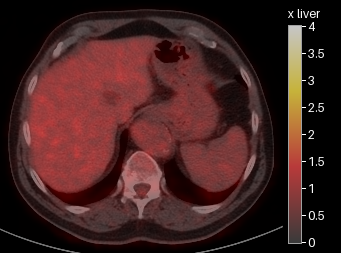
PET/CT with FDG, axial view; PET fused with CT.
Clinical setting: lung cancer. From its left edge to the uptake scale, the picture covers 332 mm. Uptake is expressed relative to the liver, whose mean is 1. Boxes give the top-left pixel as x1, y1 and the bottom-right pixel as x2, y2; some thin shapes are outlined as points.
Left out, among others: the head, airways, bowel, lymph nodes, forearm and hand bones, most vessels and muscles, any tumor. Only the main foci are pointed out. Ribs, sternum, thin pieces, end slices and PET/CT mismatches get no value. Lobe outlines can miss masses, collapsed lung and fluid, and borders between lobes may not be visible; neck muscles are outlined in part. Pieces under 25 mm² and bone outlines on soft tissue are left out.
Lower chest and upper abdomen.
Liver x1=29 y1=35 x2=161 y2=190: here 1.0 times the whole liver's mean. Lower lobe of the left lung outline 172,162 185,179 208,193 220,193 234,187 219,202 185,201 167,183 165,166: about 0.3 x liver. The lower lobe of the right lung is at outline 124,131 127,135 118,178 104,197 76,204 66,202 52,192 79,193 104,180 119,160. Spleen x1=180 y1=126 x2=246 y2=189: about 0.7 x liver. Stomach with its contents x1=149 y1=39 x2=218 y2=140: about 0.7 x liver. The aorta is at x1=133 y1=122 x2=171 y2=156, about 0.8 x liver. Left paraspinal muscles, x1=145 y1=201 x2=192 y2=226, about 0.3 x liver. The right paraspinal muscles are at x1=87 y1=202 x2=135 y2=228, about 0.3 x liver. The vertebrae (parts of two levels) are at x1=122 y1=151 x2=160 y2=195 and x1=130 y1=196 x2=156 y2=217, about 0.8 x liver. Right ribs: x1=28 y1=77 x2=36 y2=94 and x1=24 y1=123 x2=29 y2=145 and x1=30 y1=170 x2=46 y2=193 and x1=118 y1=180 x2=122 y2=188 and x1=67 y1=207 x2=88 y2=212. Left ribs at x1=241 y1=69 x2=250 y2=87 and x1=252 y1=112 x2=257 y2=133 and x1=243 y1=156 x2=254 y2=180 and x1=191 y1=205 x2=218 y2=213.